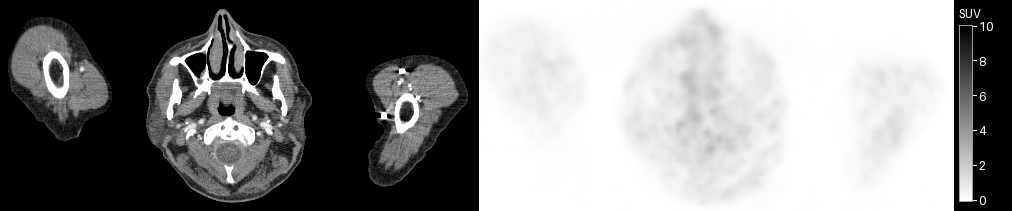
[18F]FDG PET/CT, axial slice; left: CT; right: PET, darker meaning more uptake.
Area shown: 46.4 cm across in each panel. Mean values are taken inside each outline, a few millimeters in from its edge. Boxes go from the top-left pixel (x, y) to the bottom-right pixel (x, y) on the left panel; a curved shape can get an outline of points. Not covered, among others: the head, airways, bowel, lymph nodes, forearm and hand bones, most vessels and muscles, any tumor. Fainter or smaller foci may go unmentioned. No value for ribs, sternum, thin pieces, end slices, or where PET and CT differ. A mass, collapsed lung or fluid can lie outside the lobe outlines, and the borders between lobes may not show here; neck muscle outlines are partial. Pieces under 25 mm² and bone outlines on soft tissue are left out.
Level of the upper cervical spine.
Anatomy and uptake:
Left humerus: (394, 90) to (418, 133); mean SUV 0.7
Right humerus: (43, 50) to (68, 97); mean SUV 0.8
Cervical vertebrae (parts of two levels): (226, 119) to (231, 123) and (204, 122) to (223, 143) and (238, 124) to (254, 143) and (220, 124) to (242, 140) and (186, 130) to (194, 137) and (226, 166) to (232, 181)